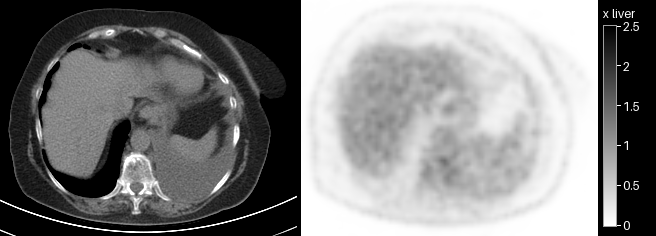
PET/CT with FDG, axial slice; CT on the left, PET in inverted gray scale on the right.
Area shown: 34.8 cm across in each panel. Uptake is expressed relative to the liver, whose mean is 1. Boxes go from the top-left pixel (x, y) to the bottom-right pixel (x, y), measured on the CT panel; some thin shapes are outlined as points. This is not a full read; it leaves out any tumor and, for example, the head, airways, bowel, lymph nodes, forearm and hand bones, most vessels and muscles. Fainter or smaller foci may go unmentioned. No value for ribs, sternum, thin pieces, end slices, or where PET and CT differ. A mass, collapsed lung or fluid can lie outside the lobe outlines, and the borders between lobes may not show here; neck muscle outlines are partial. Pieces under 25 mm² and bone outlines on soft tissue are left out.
Level of the lung bases and upper abdomen.
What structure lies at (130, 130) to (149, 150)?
Aorta, mean uptake 0.9 times the liver's.
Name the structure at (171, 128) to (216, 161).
Spleen, mean uptake 0.8 times the liver's.
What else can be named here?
Vertebrae (parts of two levels): (121, 155) to (153, 194) and (132, 198) to (141, 213); mean uptake 1.0 times the liver's
Right ventricle: (152, 58) to (186, 81)
Inferior vena cava: (112, 101) to (129, 117)
Right ribs: (48, 59) to (57, 70) and (36, 88) to (41, 99) and (36, 121) to (41, 141) and (48, 171) to (65, 192) and (103, 179) to (122, 198)
Right deep back muscles: (89, 199) to (130, 212); mean uptake 0.3 times the liver's
Left ribs: (219, 74) to (227, 83) and (230, 98) to (235, 108) and (233, 126) to (238, 145) and (211, 173) to (229, 194) and (153, 181) to (167, 199)
Right lower lobe: outline (126, 122) (129, 130) (121, 149) (119, 172) (115, 185) (108, 193) (97, 196) (73, 193) (50, 171) (44, 155) (49, 166) (64, 176) (84, 181) (94, 179) (108, 161) (114, 132) and (39, 63) to (57, 105); mean uptake 0.3 times the liver's
Right middle lobe: (70, 44) to (80, 49)
Stomach: (158, 108) to (167, 116)
Liver: (43, 50) to (156, 173); here 0.9 times the whole liver's mean
Myocardium: (172, 67) to (203, 99)
Left deep back muscles: (141, 199) to (173, 214); mean uptake 0.4 times the liver's